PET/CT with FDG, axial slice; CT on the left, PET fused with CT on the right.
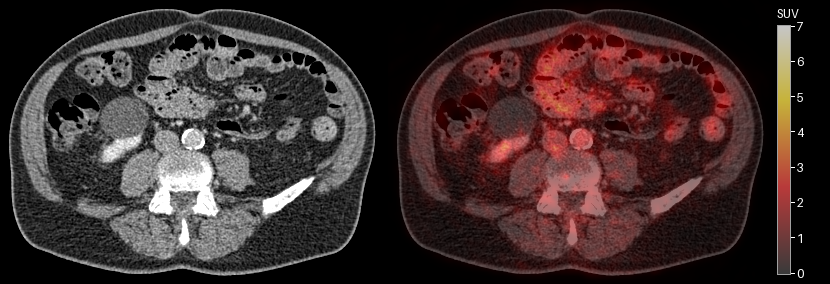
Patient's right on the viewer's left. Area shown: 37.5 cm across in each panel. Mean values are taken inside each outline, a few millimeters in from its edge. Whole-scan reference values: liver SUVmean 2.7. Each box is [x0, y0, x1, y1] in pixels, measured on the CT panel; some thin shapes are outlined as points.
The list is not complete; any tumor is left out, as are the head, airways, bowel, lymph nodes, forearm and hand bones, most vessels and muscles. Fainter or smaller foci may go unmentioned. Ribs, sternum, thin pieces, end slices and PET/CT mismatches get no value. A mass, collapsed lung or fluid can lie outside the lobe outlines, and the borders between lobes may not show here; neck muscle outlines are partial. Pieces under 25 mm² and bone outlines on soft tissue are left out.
Lower abdomen, at the iliac crests.
| Structure | Location | Uptake |
|---|---|---|
| right kidney | [101, 127, 138, 161] | - |
| aorta | [183, 128, 203, 147] | SUVmean 2.3, similar to the liver |
| inferior vena cava | [155, 130, 178, 150] | SUVmean 2.0, below the liver |
| left deep back muscles | [193, 208, 255, 257] | SUVmean 0.9 |
| right deep back muscles | [113, 212, 177, 255] | SUVmean 0.8 |
| left psoas | [215, 150, 248, 187] | SUVmean 1.0 |
| right psoas | [123, 150, 157, 194] | SUVmean 0.9 |
| left ilium | outline 310,176 314,178 299,195 277,211 263,214 263,202 266,199 279,195 | SUVmean 0.9 |
| vertebrae (parts of two levels) | outline 203,162 211,170 206,186 217,207 214,215 203,201 198,200 198,189 169,189 168,200 159,201 150,211 150,201 163,186 159,176 197,173 203,169 and [155, 202, 171, 214] and [193, 202, 209, 214] and [179, 221, 188, 243] | SUVmean 1.5 |